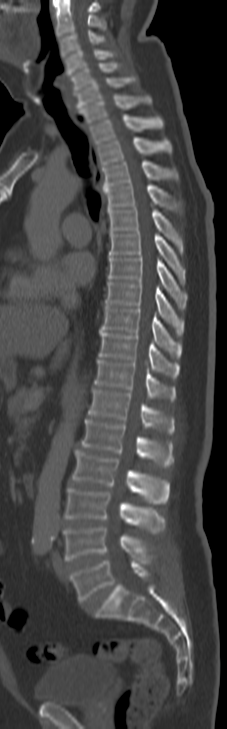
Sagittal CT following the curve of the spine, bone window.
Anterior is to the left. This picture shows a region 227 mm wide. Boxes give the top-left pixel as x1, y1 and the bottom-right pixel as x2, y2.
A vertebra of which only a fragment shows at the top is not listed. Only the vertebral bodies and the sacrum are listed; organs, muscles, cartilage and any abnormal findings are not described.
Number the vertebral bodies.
C2: x1=56 y1=0 x2=73 y2=35 (cut by the top edge). C3: x1=61 y1=36 x2=76 y2=52. C4: x1=67 y1=54 x2=83 y2=70. The C5 vertebra is at x1=72 y1=72 x2=90 y2=87. The C6 vertebra is at x1=78 y1=87 x2=99 y2=104. The C7 vertebra is at x1=83 y1=102 x2=103 y2=120. T1: x1=92 y1=121 x2=112 y2=141. T2 at x1=98 y1=143 x2=121 y2=163. T3 at x1=106 y1=165 x2=129 y2=185. The T4 vertebra is at x1=109 y1=186 x2=133 y2=206. The T5 vertebra is at x1=111 y1=210 x2=138 y2=230. The T6 vertebra is at x1=112 y1=234 x2=139 y2=254. T7: x1=111 y1=258 x2=141 y2=278. The T8 vertebra is at x1=108 y1=285 x2=141 y2=305. T9: x1=104 y1=309 x2=139 y2=332. T10: x1=101 y1=336 x2=136 y2=359. T11: x1=97 y1=363 x2=133 y2=389. T12: x1=91 y1=392 x2=130 y2=418. L1: x1=83 y1=421 x2=122 y2=449. L2 at x1=74 y1=453 x2=116 y2=482. The L3 vertebra is at x1=65 y1=489 x2=110 y2=518. L4 at x1=65 y1=528 x2=105 y2=557. The L5 vertebra is at x1=72 y1=561 x2=112 y2=598. The sacrum and coccyx are at x1=95 y1=582 x2=192 y2=692.